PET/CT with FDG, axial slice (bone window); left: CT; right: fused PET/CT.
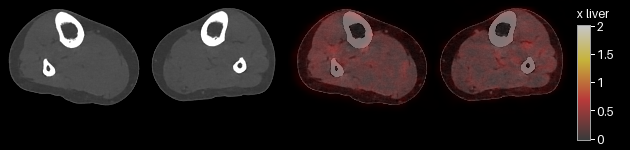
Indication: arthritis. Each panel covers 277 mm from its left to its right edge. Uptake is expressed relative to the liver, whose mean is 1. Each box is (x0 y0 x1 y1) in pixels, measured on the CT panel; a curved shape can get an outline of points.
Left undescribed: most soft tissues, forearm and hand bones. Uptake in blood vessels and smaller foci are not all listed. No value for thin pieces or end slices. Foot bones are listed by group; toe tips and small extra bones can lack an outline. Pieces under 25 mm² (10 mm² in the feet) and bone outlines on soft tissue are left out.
The slice passes through the lower legs.
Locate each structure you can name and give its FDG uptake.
Left fibula at (233 57 246 73). Right fibula at (42 59 55 76). Left tibia, (201 10 229 47), about 0.1 x liver. Right tibia, (55 11 84 49), about 0.1 x liver.